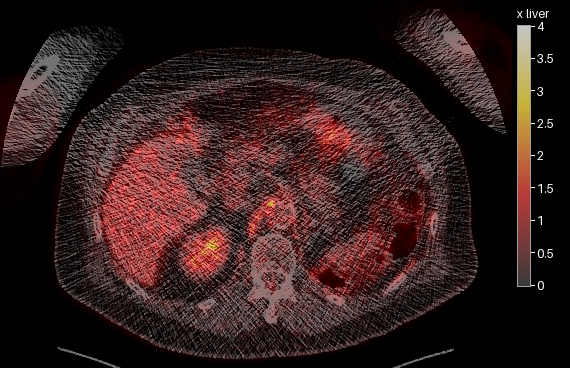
FDG PET/CT, axial view; fused image.
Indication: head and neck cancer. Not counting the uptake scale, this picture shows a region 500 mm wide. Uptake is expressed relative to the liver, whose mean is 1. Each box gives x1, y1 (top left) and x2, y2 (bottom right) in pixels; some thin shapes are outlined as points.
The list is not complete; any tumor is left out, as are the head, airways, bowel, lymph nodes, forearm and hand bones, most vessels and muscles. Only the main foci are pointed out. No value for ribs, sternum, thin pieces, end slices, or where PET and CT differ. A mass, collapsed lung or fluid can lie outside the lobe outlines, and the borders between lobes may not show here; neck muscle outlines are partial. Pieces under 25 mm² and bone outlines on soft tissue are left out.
Abdomen.
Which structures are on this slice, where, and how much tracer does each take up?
The left adrenal is at x1=302 y1=219 x2=314 y2=244. The gallbladder is at x1=181 y1=156 x2=198 y2=170. Right kidney x1=179 y1=227 x2=229 y2=279: about 1.4 x liver. The liver is at x1=103 y1=127 x2=212 y2=286, here 1.0 times the whole liver's mean. The pancreas is at x1=302 y1=171 x2=334 y2=218 and x1=256 y1=144 x2=298 y2=167, about 0.5 x liver. The spleen is at x1=322 y1=231 x2=380 y2=267, about 0.7 x liver. The stomach with its contents is at x1=338 y1=142 x2=369 y2=183, about 0.3 x liver. Aorta x1=264 y1=201 x2=294 y2=229: about 0.9 x liver. IVC, x1=222 y1=193 x2=251 y2=212, about 0.6 x liver. The portal or splenic vein is at x1=222 y1=174 x2=249 y2=189 and x1=310 y1=211 x2=334 y2=232 and x1=298 y1=178 x2=306 y2=193. The left paraspinal muscles are at x1=280 y1=292 x2=350 y2=331, about 0.2 x liver. Right paraspinal muscles x1=194 y1=294 x2=261 y2=331: about 0.2 x liver. The vertebrae (parts of two levels) are at x1=249 y1=234 x2=295 y2=300 and x1=258 y1=289 x2=287 y2=322, about 0.5 x liver. Right ribs: x1=94 y1=213 x2=100 y2=236 and x1=127 y1=279 x2=147 y2=296 and x1=197 y1=299 x2=214 y2=307. Left ribs at x1=420 y1=164 x2=430 y2=173 and x1=430 y1=214 x2=436 y2=233 and x1=386 y1=275 x2=404 y2=291 and x1=327 y1=295 x2=344 y2=303.
On PET there is increased uptake at x1=206 y1=241 x2=217 y2=249, in or next to the right kidney (up to 2.6 x liver).